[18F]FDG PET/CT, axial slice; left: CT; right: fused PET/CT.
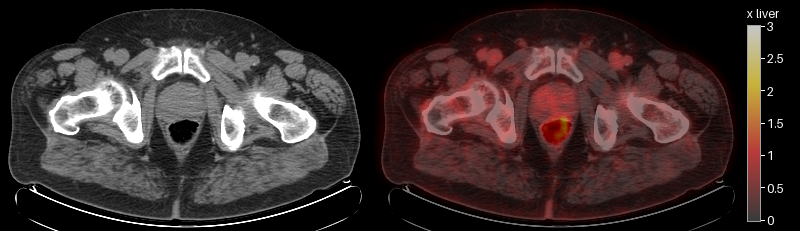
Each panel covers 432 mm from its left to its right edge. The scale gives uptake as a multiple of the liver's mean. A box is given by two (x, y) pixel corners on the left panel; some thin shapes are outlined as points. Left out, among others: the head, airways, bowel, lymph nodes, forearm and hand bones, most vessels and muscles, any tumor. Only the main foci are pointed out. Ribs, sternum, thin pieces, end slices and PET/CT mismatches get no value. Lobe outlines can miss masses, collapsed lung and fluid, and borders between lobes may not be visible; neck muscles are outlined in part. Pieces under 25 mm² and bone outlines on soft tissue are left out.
The slice passes through the pelvis.
[{"structure": "left femoral artery", "location": "(250, 55)-(258, 64)"}, {"structure": "right femoral artery", "location": "(104, 50)-(113, 59)"}, {"structure": "left femoral vein", "location": "(236, 54)-(249, 67)"}, {"structure": "right femoral vein", "location": "(114, 49)-(127, 63)"}, {"structure": "left gluteus maximus", "location": "(196, 142)-(324, 202)", "uptake": "about 0.2 x liver"}, {"structure": "right gluteus maximus", "location": "(47, 139)-(162, 199)", "uptake": "about 0.3 x liver"}, {"structure": "left iliopsoas muscle", "location": "(266, 67)-(288, 96)", "uptake": "about 0.3 x liver"}, {"structure": "right iliopsoas muscle", "location": "(75, 59)-(99, 84)", "uptake": "about 0.4 x liver"}, {"structure": "left ischium", "location": "(221, 106)-(244, 149)", "uptake": "about 0.3 x liver"}, {"structure": "left pubis", "location": "(184, 49)-(209, 82)", "uptake": "about 0.4 x liver"}, {"structure": "right acetabulum and ischium", "location": "(113, 95)-(142, 142)", "uptake": "about 0.6 x liver"}, {"structure": "right pubis", "location": "(152, 47)-(181, 79)", "uptake": "about 0.5 x liver"}, {"structure": "left femur", "location": "(253, 93)-(315, 142)", "uptake": "about 0.4 x liver"}, {"structure": "right femur", "location": "(49, 80)-(126, 134)", "uptake": "about 0.5 x liver"}]